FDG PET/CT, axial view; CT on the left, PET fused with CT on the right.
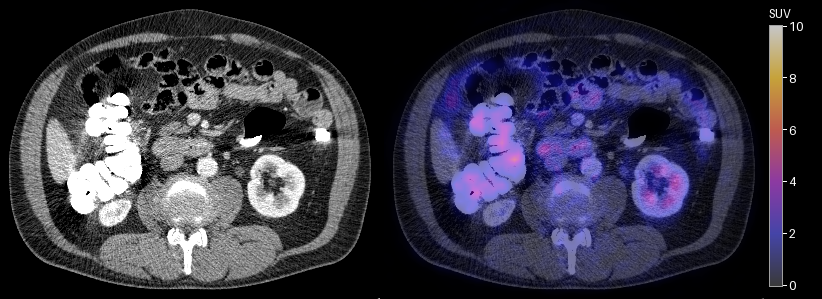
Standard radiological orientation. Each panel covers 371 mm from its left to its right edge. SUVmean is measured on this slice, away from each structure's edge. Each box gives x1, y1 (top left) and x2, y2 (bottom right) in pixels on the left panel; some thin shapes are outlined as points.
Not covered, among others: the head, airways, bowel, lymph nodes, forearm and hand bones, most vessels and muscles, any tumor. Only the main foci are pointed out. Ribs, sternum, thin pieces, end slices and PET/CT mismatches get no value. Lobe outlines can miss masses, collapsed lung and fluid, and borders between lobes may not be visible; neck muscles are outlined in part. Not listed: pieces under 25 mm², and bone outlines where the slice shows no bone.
The slice passes through the abdomen.
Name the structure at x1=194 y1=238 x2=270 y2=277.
Left deep back muscles, SUVmean 0.7.
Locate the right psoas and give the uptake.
At x1=137 y1=186 x2=156 y2=227; SUVmean 0.5.
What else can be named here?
Inferior vena cava: x1=161 y1=154 x2=183 y2=170; SUVmean 2.0
Liver: x1=47 y1=118 x2=78 y2=183
Vertebrae (parts of two levels): x1=177 y1=184 x2=190 y2=190 and x1=168 y1=229 x2=173 y2=239 and x1=201 y1=229 x2=206 y2=245 and outline 174,232 183,235 185,241 196,232 200,234 201,244 194,244 190,249 189,273 185,273 184,248 180,244 171,244
Left kidney: x1=247 y1=155 x2=304 y2=217; SUVmean 2.8
Aorta: x1=196 y1=157 x2=216 y2=176; SUVmean 2.0
Right deep back muscles: x1=105 y1=240 x2=181 y2=276; SUVmean 0.6
Right kidney: x1=99 y1=198 x2=130 y2=227
Pancreas: x1=161 y1=121 x2=189 y2=136
Left psoas: x1=214 y1=178 x2=240 y2=225; SUVmean 0.8
Increased uptake in or close to the left kidney lies at x1=288 y1=178 x2=293 y2=186; peak SUV 4.2 in this picture.